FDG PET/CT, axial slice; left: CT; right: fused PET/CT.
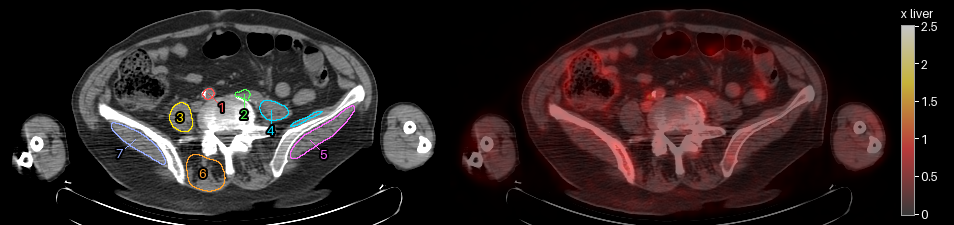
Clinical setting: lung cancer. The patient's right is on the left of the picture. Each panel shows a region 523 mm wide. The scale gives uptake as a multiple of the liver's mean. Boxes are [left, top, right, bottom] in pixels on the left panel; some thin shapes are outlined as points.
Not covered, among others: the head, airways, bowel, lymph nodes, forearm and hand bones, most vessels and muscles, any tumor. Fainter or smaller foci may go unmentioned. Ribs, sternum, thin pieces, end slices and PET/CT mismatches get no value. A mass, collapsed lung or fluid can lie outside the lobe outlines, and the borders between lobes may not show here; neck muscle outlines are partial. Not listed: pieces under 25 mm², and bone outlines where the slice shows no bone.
Pelvis.
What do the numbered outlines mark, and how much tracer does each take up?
1: right common iliac artery
2: left common iliac vein
3: right psoas muscle, about 0.3 x liver
4: left psoas and iliacus, about 0.3 x liver
5: left gluteus medius, about 0.2 x liver
6: right paraspinal muscles, about 0.2 x liver
7: right gluteus medius, about 0.3 x liver
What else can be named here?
Left common iliac artery: [249, 92, 262, 104]
Right common iliac vein: [191, 101, 201, 111]
Left paraspinal muscles: [235, 154, 269, 188]; about 0.2 x liver
Right gluteus maximus: [159, 171, 167, 176]
Left iliac bone: outline 357,86 362,88 363,98 303,132 290,146 286,162 276,177 270,164 284,134 330,113; about 0.5 x liver
Right iliac bone: outline 100,105 166,140 173,147 181,164 183,183 177,180 168,167 166,156 155,141 138,128 106,118 100,113; about 0.8 x liver
Vertebrae (parts of two levels): outline 221,99 238,99 245,105 254,125 274,131 269,136 253,139 249,144 241,141 245,148 237,143 230,156 232,173 226,172 225,156 217,143 210,144 206,153 200,138 181,140 185,137 199,138 204,134 203,113 208,106 and [235, 143, 244, 150] and [207, 144, 216, 154]